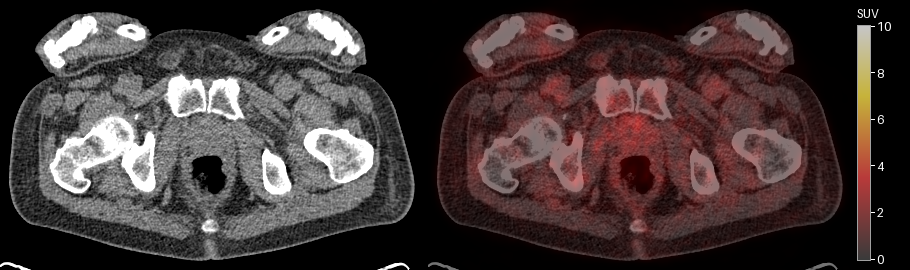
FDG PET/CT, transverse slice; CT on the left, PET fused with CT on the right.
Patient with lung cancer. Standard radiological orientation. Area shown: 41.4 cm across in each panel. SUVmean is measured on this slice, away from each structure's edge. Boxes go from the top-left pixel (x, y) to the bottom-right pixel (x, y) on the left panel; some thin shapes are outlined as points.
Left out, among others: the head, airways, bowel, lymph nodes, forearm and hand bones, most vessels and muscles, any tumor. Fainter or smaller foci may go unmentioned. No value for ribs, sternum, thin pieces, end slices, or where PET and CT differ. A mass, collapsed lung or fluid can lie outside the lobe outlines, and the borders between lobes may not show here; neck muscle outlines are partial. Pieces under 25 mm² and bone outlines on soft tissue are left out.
The slice passes through the pelvis.
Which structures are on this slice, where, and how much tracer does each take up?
[{"structure": "right femoral artery", "location": "(114, 80) to (123, 90)"}, {"structure": "left femoral vein", "location": "(278, 87) to (284, 93)"}, {"structure": "right femoral vein", "location": "(125, 80) to (138, 92)"}, {"structure": "left gluteus maximus", "location": "outline (364, 182) (369, 185) (369, 192) (349, 209) (243, 238) (234, 238) (228, 233) (228, 224) (234, 217) (287, 200)", "uptake": "SUVmean 0.8"}, {"structure": "right gluteus maximus", "location": "(53, 193) to (186, 236)", "uptake": "SUVmean 0.8"}, {"structure": "left iliopsoas", "location": "(298, 94) to (330, 121)", "uptake": "SUVmean 0.9"}, {"structure": "right iliopsoas", "location": "(82, 93) to (115, 118)", "uptake": "SUVmean 1.0"}, {"structure": "left pubic bone", "location": "(208, 77) to (241, 119)", "uptake": "SUVmean 1.5"}, {"structure": "left ischium", "location": "(262, 148) to (290, 195)", "uptake": "SUVmean 1.1"}, {"structure": "right pubic bone", "location": "(165, 74) to (204, 116)", "uptake": "SUVmean 1.7"}, {"structure": "right acetabulum and ischium", "location": "(122, 131) to (155, 190)", "uptake": "SUVmean 1.4"}, {"structure": "coccyx or lowest sacrum", "location": "(202, 219) to (213, 230)"}, {"structure": "left femur", "location": "(303, 128) to (372, 182)", "uptake": "SUVmean 0.7"}, {"structure": "right femur", "location": "(50, 115) to (134, 192)", "uptake": "SUVmean 0.7"}]